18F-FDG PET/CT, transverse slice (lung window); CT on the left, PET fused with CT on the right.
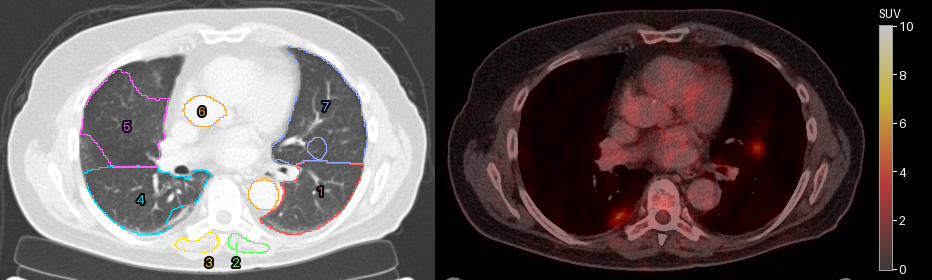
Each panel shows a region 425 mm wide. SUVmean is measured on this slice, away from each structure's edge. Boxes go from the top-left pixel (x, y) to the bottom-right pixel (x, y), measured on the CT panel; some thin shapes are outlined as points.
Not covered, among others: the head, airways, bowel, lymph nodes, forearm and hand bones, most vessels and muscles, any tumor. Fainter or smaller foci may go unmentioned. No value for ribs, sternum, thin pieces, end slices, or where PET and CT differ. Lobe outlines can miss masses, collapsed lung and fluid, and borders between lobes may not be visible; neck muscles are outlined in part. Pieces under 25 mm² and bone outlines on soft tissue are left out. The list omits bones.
The slice passes through the chest.
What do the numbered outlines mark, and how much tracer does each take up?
1: left lower lobe, SUVmean 0.7
2: left deep back muscles, SUVmean 1.1
3: right deep back muscles, SUVmean 1.0
4: right lower lobe, SUVmean 0.6
5: right middle lobe, SUVmean 0.4
6: aorta, SUVmean 1.8
7: left upper lobe, SUVmean 0.5
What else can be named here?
Right upper lobe: (119, 55) to (184, 99) and (79, 135) to (109, 171); SUVmean 0.4
Myocardium: (237, 75) to (292, 129); SUVmean 1.8
Left atrium: (205, 124) to (255, 165); SUVmean 1.8
Right ventricle: (202, 55) to (261, 102); SUVmean 1.4
Pulmonary artery: (162, 152) to (190, 168); SUVmean 2.1
There is a focus of increased uptake in the left lung field, in or next to the left upper lobe (peak SUV 5.1 in this picture), at (314, 143) to (322, 153). Focal uptake in the chest, right of the midline, next to the right lower lobe, at (174, 212) to (187, 222): peak SUV 4.8 in this picture.